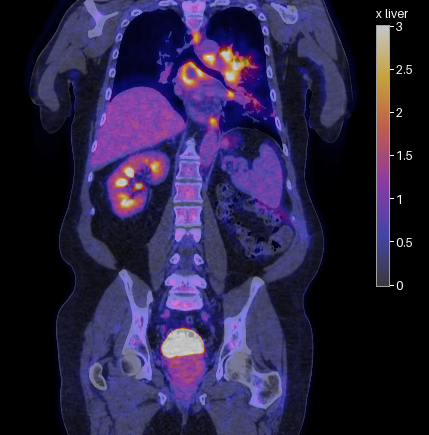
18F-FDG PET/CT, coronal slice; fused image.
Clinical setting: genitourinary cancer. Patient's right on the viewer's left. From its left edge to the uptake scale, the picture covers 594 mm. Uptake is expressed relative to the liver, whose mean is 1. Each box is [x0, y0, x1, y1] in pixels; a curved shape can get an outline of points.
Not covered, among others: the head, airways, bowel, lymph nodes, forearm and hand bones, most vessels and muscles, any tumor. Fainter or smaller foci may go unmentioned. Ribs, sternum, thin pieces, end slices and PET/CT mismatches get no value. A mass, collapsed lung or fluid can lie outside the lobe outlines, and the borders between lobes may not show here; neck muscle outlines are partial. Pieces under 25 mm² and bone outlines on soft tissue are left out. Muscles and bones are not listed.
The plane lies in the middle of the trunk.
Right adrenal gland: [171, 138, 174, 143]. Urinary bladder [163, 340, 200, 356]: peak over 3 x liver, where the scale ends. Right kidney [107, 152, 168, 219]: mean uptake 1.8 times the liver's. The liver is at [92, 88, 184, 170], mean uptake on this slice 1.1 times the whole liver's mean. Left lower lobe, outline 244,86 249,86 262,94 268,95 270,110 262,112 261,119 264,123 267,123 268,119 269,123 272,120 270,125 273,127 273,131 277,133 280,145 259,129 248,128 247,126 233,126 225,132 222,131 220,123 224,118 225,111 227,107 234,107 235,105 241,111 240,115 242,117 251,120 253,123 260,123 259,119 254,119 252,116 262,112 256,107 260,107 261,104 256,102 250,93 246,93 and [246, 105, 253, 110], mean uptake 0.4 times the liver's. Right lower lobe outline 140,79 157,81 158,83 170,83 173,86 174,96 182,104 184,119 159,91 146,85 127,88 111,99 115,85 127,81 139,81: mean uptake 0.5 times the liver's. Right middle lobe [115, 70, 159, 84]: mean uptake 0.3 times the liver's. Left upper lobe, [206, 9, 268, 94], mean uptake 0.3 times the liver's. Right upper lobe [116, 10, 184, 72]: mean uptake 0.3 times the liver's. Spleen [231, 145, 281, 208]: mean uptake 0.8 times the liver's. Stomach at [221, 141, 228, 148]. Left atrium [186, 73, 203, 99]: mean uptake 1.6 times the liver's. Aorta [198, 132, 215, 167] and [200, 41, 217, 56]: mean uptake 0.9 times the liver's outside the focus. Portal and splenic vein: [235, 160, 247, 169]. Pulmonary artery: [208, 56, 226, 66].
Increased uptake in or close to the urinary bladder lies at [161, 328, 203, 356]; peak over 3 x liver, where the scale ends. On PET there is increased uptake at [115, 177, 127, 186], [119, 193, 135, 207] and [123, 167, 133, 176], in or next to the right kidney (brightest of these: peak over 3 x liver, where the scale ends). The bladder's area of uptake on PET is larger than its outline on the CT.
An area of increased uptake lies in the chest, left of the midline, next to the left upper lobe and the pulmonary artery, covering [219, 45, 256, 87]; peak over 3 x liver, where the scale ends. There is a focus of increased uptake at the edge of the aorta (peak over 3 x liver, where the scale ends), at [202, 54, 214, 63]. Focal uptake in the chest, near the midline, at [180, 60, 211, 80]: peak uptake 2.9 times the liver's mean. Focal uptake in the lower chest or upper abdomen, left of the midline, at [228, 91, 232, 97]: peak uptake 2.7 times the liver's mean. There is a focus of increased uptake in the chest, left of the midline, next to the left lower lobe (peak uptake 2.7 times the liver's mean), at [209, 119, 218, 126]. Focal uptake in the chest, near the midline, next to the spine, at [191, 31, 200, 44]: peak uptake 2.4 times the liver's mean.